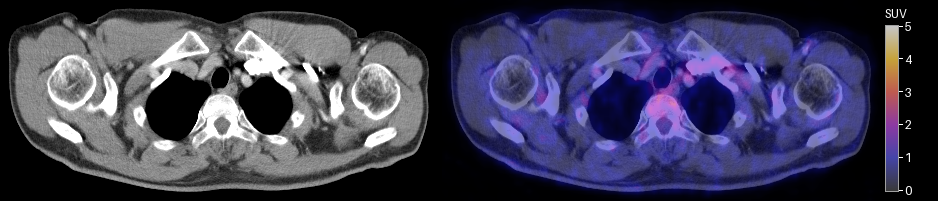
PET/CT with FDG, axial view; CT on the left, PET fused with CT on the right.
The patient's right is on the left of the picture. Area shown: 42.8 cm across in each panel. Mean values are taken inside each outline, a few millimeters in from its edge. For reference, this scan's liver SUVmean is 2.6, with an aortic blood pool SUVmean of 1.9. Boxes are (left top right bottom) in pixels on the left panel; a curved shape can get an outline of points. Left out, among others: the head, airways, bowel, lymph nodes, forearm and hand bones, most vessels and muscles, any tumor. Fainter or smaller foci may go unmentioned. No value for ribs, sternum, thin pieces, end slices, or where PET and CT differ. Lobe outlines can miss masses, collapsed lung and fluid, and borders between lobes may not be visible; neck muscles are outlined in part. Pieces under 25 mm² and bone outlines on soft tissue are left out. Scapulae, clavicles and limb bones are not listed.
The slice passes through the thoracic inlet.
[{"structure": "upper lobe of the left lung", "location": "(240 78 291 133)", "uptake": "mean SUV 0.5, well below the liver"}, {"structure": "upper lobe of the right lung", "location": "(148 74 208 139)", "uptake": "mean SUV 0.5, well below the liver"}, {"structure": "left paraspinal muscles", "location": "(228 140 259 160)", "uptake": "mean SUV 0.8"}, {"structure": "right paraspinal muscles", "location": "(189 140 219 162)", "uptake": "mean SUV 0.8"}, {"structure": "vertebrae (parts of two levels)", "location": "(203 94 237 116) and outline 228,117 236,118 237,125 241,129 250,132 256,140 251,142 236,134 228,136 226,134 231,127 231,121 and (192 118 217 145)"}, {"structure": "right ribs", "location": "(151 69 170 88) and (134 108 145 125) and (188 111 205 135) and (155 140 173 150)"}, {"structure": "left ribs", "location": "(274 71 294 91) and (238 110 259 133) and (292 112 302 127) and (266 135 286 143)"}]